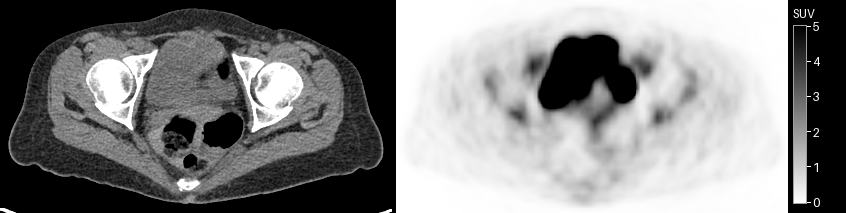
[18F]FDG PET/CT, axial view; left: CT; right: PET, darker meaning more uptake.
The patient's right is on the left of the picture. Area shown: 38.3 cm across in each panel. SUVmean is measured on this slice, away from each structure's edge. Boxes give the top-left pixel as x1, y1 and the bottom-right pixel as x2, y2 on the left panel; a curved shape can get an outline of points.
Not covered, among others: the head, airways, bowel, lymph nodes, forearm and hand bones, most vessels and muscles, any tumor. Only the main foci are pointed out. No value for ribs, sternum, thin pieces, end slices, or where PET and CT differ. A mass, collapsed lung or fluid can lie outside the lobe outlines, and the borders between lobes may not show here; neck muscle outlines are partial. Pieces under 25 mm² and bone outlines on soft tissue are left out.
The slice passes through the pelvis.
[{"structure": "urinary bladder", "location": "x1=157 y1=42 x2=206 y2=77", "uptake": "peak above SUV 5, the top of the scale"}, {"structure": "left iliac or femoral artery", "location": "x1=261 y1=42 x2=270 y2=51"}, {"structure": "right iliac or femoral artery", "location": "x1=126 y1=39 x2=133 y2=46"}, {"structure": "left iliac or femoral vein", "location": "x1=247 y1=44 x2=259 y2=55"}, {"structure": "right iliac or femoral vein", "location": "x1=134 y1=41 x2=142 y2=51"}, {"structure": "left gluteus maximus", "location": "outline 331,122 334,124 333,138 320,148 277,158 231,180 223,180 218,175 234,156 260,142", "uptake": "SUVmean 0.7"}, {"structure": "right gluteus maximus", "location": "outline 55,115 116,136 150,156 162,169 165,183 161,185 105,155 67,143 55,132", "uptake": "SUVmean 0.7"}, {"structure": "left gluteus medius", "location": "x1=309 y1=105 x2=331 y2=126"}, {"structure": "right gluteus medius", "location": "x1=47 y1=62 x2=73 y2=114", "uptake": "SUVmean 0.8"}, {"structure": "left gluteus minimus", "location": "x1=308 y1=82 x2=317 y2=106"}, {"structure": "right gluteus minimus", "location": "outline 70,81 74,82 77,92 93,107 94,112 81,108 67,95 67,84"}, {"structure": "left iliopsoas", "location": "x1=267 y1=44 x2=300 y2=60", "uptake": "SUVmean 0.7"}, {"structure": "right iliopsoas", "location": "x1=95 y1=36 x2=126 y2=54", "uptake": "SUVmean 0.8"}, {"structure": "left hip bone", "location": "outline 232,53 263,62 251,79 251,88 254,92 256,87 260,97 269,104 281,109 290,107 287,114 252,131 254,112 251,99", "uptake": "SUVmean 2.6"}, {"structure": "right hip bone", "location": "outline 154,50 157,51 153,63 143,73 133,102 131,129 104,114 97,104 117,101 129,88 131,76 121,63 124,58 148,55", "uptake": "SUVmean 2.6"}, {"structure": "coccyx or lowest sacrum", "location": "x1=178 y1=179 x2=199 y2=189"}, {"structure": "left femur", "location": "x1=255 y1=62 x2=303 y2=108", "uptake": "SUVmean 1.1"}, {"structure": "right femur", "location": "x1=86 y1=59 x2=132 y2=104", "uptake": "SUVmean 1.3"}]
Increased uptake in or close to the urinary bladder lies at x1=142 y1=35 x2=240 y2=109; peak above SUV 5, the top of the scale.